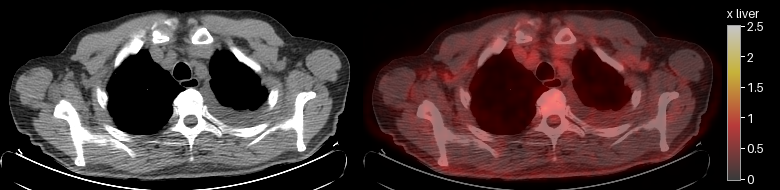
PET/CT with FDG, axial slice; CT on the left, PET fused with CT on the right.
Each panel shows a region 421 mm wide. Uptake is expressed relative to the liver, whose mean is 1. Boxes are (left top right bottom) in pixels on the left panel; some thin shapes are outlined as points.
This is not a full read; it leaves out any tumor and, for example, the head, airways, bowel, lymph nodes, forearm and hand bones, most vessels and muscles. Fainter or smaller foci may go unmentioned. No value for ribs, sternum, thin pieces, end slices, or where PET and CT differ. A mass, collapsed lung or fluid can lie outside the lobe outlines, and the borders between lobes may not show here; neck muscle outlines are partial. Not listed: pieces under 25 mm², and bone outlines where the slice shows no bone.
Thoracic level.
| Structure | Location | Uptake |
|---|---|---|
| left upper lobe | (210 50 267 109) | mean uptake 0.3 times the liver's |
| right upper lobe | (107 50 182 134) | mean uptake 0.3 times the liver's |
| left deep back muscles | (195 132 222 154) | mean uptake 0.3 times the liver's |
| right deep back muscles | (158 134 186 157) | mean uptake 0.3 times the liver's |
| left clavicle | (192 28 213 43) | mean uptake 0.6 times the liver's |
| right clavicle | (151 29 168 43) | - |
| left scapula | outline 306,91 313,92 314,96 302,109 304,149 298,149 297,133 292,128 272,130 270,134 248,146 275,122 285,122 291,118 297,95 | mean uptake 0.3 times the liver's |
| right scapula | outline 62,100 72,105 81,124 92,134 110,137 125,146 129,152 110,142 89,140 82,145 84,163 77,164 69,123 54,115 56,106 | mean uptake 0.4 times the liver's |
| sternum | (160 20 173 29) | - |
| vertebrae (parts of two levels) | (177 89 201 103) and outline 186,99 200,103 202,119 220,133 217,135 210,130 201,130 194,137 190,148 189,140 184,134 170,129 179,121 179,104 | - |
| right ribs | outline 135,39 142,42 140,47 116,67 115,64 120,52 and (98 89 106 108) and (168 108 177 122) and (107 127 128 140) | - |
| left ribs | (232 48 259 71) and (268 91 276 107) and outline 204,108 223,125 233,129 265,126 248,136 224,132 211,119 203,115 | - |